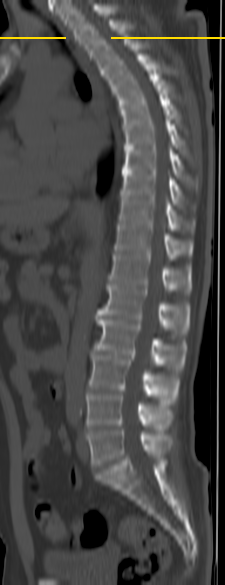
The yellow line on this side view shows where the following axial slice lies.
Level: T2.
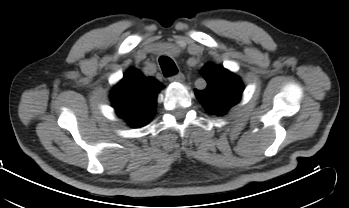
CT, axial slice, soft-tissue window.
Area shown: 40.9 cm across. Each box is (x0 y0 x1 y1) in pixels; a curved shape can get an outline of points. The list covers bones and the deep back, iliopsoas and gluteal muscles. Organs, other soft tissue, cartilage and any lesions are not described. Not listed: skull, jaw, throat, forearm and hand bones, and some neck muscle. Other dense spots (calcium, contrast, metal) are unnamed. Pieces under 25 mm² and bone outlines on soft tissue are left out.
On this slice:
- Part of T1: (168 83 182 89)
- T2 vertebra: (164 88 190 109)
- Part of T3: (152 114 174 134) and (193 118 211 129) and (185 111 194 123) and (180 125 184 133)
- Left 1st rib: (224 61 237 71)
- Left 2nd rib: (241 85 253 104)
- Right 1st rib: (109 71 121 84)
- Right 2nd rib: (102 105 114 119) and (159 95 162 100)
- Right 3rd rib: (119 125 152 137)
- Left clavicle: (192 33 217 47)
- Right clavicle: (119 36 138 54)
- Left humerus: (277 82 302 110)
- Left scapula: (261 95 296 155)
- Right scapula: outline 64,107 74,114 79,132 85,141 90,144 104,142 117,145 105,146 97,154 102,167 100,172 88,170 86,152 75,142 71,133 58,124 57,120
- Left deep back muscles: (186 125 210 150)
- Right deep back muscles: (151 129 178 155)